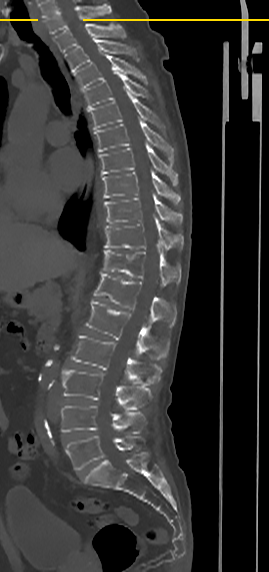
The yellow line on this side view shows where the following axial slice lies.
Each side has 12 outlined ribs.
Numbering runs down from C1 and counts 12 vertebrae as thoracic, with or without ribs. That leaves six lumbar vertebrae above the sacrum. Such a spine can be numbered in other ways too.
The line runs through the body of T1.
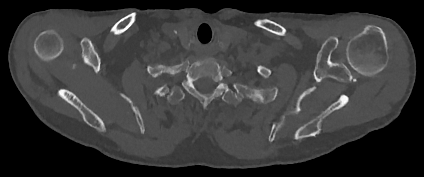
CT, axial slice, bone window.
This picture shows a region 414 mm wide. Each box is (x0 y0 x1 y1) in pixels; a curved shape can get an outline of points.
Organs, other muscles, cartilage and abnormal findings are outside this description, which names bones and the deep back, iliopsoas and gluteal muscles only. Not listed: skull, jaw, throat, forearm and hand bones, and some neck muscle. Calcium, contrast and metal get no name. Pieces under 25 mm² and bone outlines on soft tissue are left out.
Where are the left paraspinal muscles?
At (210 103 238 132).
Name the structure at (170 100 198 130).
Right paraspinal muscles.
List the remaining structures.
Left humerus: (346 24 390 77)
Part of T2: (214 84 239 104) and (168 88 185 103)
Left rib 2: (232 83 278 102)
Right humerus: (31 27 67 64)
Right clavicle: (113 12 138 34)
Right rib 2: (151 84 172 96)
Left scapula: outline 331,36 337,38 337,46 330,53 331,60 345,62 357,81 326,81 310,94 307,99 309,108 305,108 304,115 291,123 297,125 308,121 336,101 338,94 345,94 347,103 329,113 316,133 294,141 282,135 272,143 272,128 282,124 288,113 297,111 303,94 317,84 318,55
Right scapula: (67 36 101 73) and outline 63,88 72,90 101,117 109,130 100,132 91,127 76,107 60,97 59,91 and (122 96 142 132)
T1: (188 59 221 81) and (183 84 204 103) and (209 93 218 101)
Left clavicle: (252 18 285 34)
Right rib 1: (145 62 188 76)
Left rib 1: (258 65 270 76) and (223 67 231 75)